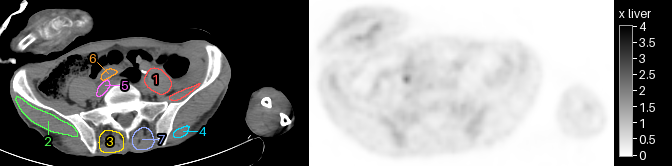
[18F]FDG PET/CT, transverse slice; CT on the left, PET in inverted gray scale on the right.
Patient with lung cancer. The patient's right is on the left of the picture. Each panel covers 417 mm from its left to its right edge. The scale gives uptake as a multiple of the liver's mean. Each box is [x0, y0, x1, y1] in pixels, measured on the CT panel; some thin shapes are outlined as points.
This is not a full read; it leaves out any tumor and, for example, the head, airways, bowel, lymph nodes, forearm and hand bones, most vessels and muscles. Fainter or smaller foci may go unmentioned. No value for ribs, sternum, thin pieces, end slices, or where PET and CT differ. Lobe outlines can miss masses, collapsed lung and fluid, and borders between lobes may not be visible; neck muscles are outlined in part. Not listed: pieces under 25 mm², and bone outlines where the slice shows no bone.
Pelvic level.
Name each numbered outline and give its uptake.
1: left psoas and iliacus, mean uptake 0.3 times the liver's
2: right gluteus medius, mean uptake 0.4 times the liver's
3: right deep back muscles, mean uptake 0.4 times the liver's
4: left gluteus maximus
5: right iliac vein
6: right iliac artery
7: left deep back muscles, mean uptake 0.4 times the liver's
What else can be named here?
Left iliac artery: [142, 71, 147, 76]
Left iliac vein: [137, 79, 148, 93]
Right gluteus maximus: [61, 138, 81, 150]
Left gluteus medius: outline 224,71 227,72 227,81 209,107 189,122 176,125 177,116 182,108 208,88; mean uptake 0.3 times the liver's
Right psoas: [69, 77, 95, 103]; mean uptake 0.4 times the liver's
Right iliacus: [39, 96, 78, 113]; mean uptake 0.4 times the liver's
Left ilium: outline 207,46 215,47 220,53 219,71 209,84 178,108 165,143 161,144 157,137 157,122 171,103 179,103 186,99 205,80 210,64; mean uptake 0.8 times the liver's
Right ilium: outline 21,70 24,70 27,85 39,102 68,116 77,114 93,130 96,144 93,153 68,119 29,101 14,89 14,78; mean uptake 0.8 times the liver's
Sacrum: outline 135,98 144,102 166,102 167,105 152,120 143,118 128,132 128,137 123,130 109,123 96,125 91,120 80,116 81,113 103,107 108,102 124,102; mean uptake 0.8 times the liver's
Vertebra: [105, 84, 138, 100]